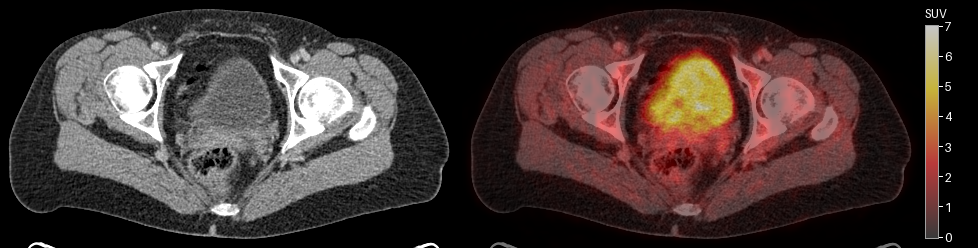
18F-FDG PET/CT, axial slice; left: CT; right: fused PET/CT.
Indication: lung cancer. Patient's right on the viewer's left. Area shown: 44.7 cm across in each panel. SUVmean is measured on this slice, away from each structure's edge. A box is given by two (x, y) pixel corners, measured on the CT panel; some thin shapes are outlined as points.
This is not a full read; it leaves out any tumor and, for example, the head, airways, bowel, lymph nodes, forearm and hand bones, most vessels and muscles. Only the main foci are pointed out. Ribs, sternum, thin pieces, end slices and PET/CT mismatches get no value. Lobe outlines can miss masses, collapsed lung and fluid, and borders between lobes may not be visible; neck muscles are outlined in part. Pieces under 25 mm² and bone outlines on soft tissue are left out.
The slice passes through the pelvis.
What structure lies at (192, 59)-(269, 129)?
Urinary bladder, peak SUV 6.7 in this picture.
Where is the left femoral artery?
At (301, 49)-(308, 59).
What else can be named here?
Right gluteus maximus: outline (66, 124) (74, 124) (109, 146) (134, 153) (170, 170) (196, 192) (199, 208) (184, 213) (130, 183) (69, 165) (60, 146) (61, 129); SUVmean 0.9
Right gluteus medius: (54, 63)-(83, 120); SUVmean 1.1
Left femur: (299, 77)-(352, 124) and (350, 108)-(374, 138); SUVmean 1.2
Left iliopsoas: (308, 50)-(342, 74); SUVmean 1.0
Right femur: (104, 66)-(151, 113); SUVmean 0.9
Left femoral vein: (291, 52)-(300, 63)
Right femoral artery: (151, 43)-(159, 49)
Coccyx or lowest sacrum: (215, 203)-(236, 214)
Left gluteus maximus: outline (377, 137) (384, 137) (390, 149) (390, 156) (382, 168) (357, 179) (315, 189) (263, 216) (248, 217) (246, 214) (249, 198) (269, 178) (298, 164); SUVmean 0.8
Right femoral vein: (158, 46)-(167, 54)
Right iliopsoas: (117, 37)-(151, 60); SUVmean 1.0
Right hip bone around the acetabulum: outline (181, 53) (176, 69) (160, 92) (156, 120) (162, 140) (158, 140) (121, 119) (121, 115) (127, 110) (139, 109) (151, 84) (154, 88) (154, 80) (144, 66) (171, 60); SUVmean 1.7
Left hip bone around the acetabulum: outline (271, 57) (308, 75) (296, 90) (293, 102) (298, 110) (300, 107) (309, 118) (319, 121) (324, 127) (285, 151) (281, 149) (291, 132) (291, 107) (288, 90) (275, 77); SUVmean 1.9
Right gluteus minimus: (80, 84)-(93, 112)